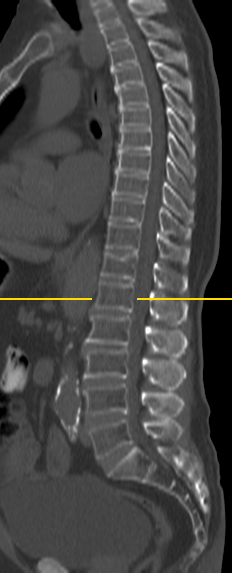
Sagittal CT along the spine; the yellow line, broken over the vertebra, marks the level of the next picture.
The slice is at L1.
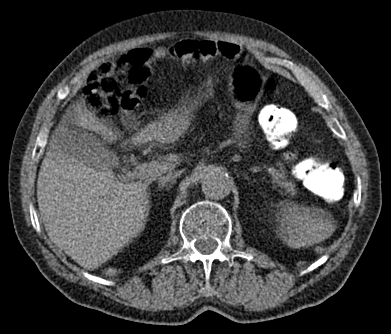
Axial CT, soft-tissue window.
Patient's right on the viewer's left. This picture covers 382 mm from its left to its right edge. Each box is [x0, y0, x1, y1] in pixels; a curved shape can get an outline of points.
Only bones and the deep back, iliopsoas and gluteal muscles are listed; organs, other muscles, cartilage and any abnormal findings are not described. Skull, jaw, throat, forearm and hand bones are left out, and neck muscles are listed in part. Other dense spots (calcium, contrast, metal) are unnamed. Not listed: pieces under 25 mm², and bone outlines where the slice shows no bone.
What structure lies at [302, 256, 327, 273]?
Left 11th rib.
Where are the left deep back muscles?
At [214, 262, 289, 306].
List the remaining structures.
Left 8th rib: [322, 96, 327, 107]
Right psoas: [169, 234, 175, 243]
Right 10th rib: [29, 204, 38, 230]
Right deep back muscles: [122, 267, 201, 307]
Right 11th rib: [83, 273, 111, 284]
L1 vertebra: outline 203,201 224,208 230,217 228,244 233,250 242,251 252,258 236,255 232,264 214,258 208,271 208,287 201,260 176,258 167,263 162,261 178,253 185,243 180,233 182,214 191,205
Right 9th rib: [32, 139, 44, 155]
Left 9th rib: [331, 122, 344, 136]
Left 10th rib: [354, 177, 359, 203]